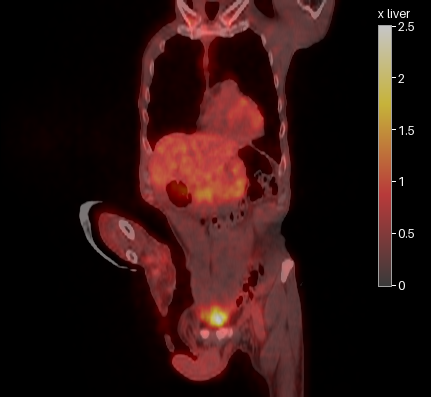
[18F]FDG PET/CT, coronal slice; fused image.
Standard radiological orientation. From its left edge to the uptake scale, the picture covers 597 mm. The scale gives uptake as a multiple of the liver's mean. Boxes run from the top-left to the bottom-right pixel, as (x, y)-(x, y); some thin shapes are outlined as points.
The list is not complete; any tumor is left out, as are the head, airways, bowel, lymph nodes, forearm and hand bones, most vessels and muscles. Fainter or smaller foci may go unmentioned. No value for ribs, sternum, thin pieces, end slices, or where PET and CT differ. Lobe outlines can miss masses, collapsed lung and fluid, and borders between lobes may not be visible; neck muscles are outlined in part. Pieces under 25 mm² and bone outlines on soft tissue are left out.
The plane lies in the front part of the trunk.
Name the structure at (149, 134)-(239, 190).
Liver, here 0.9 times the whole liver's mean.
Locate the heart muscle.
Outline (240, 100) (252, 100) (253, 103) (257, 103) (264, 119) (264, 130) (261, 137) (254, 137) (253, 140) (242, 140) (232, 127) (231, 113) (236, 103) (239, 103).
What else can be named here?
Left iliac bone: (281, 259)-(292, 280)
Right pubic bone near the pubic tubercle: (200, 331)-(208, 337)
Left pubic bone near the pubic tubercle: (216, 328)-(232, 340)
Lower lobe of the right lung: (150, 138)-(155, 146)
Stomach with its contents: (208, 159)-(245, 212); about 0.9 x liver
Lower lobe of the left lung: (256, 119)-(280, 162)
Left humerus: (298, 0)-(325, 18); about 0.3 x liver
Upper lobe of the left lung: (209, 31)-(277, 133); about 0.2 x liver
Sternum: (192, 25)-(229, 37)
Left clavicle: (220, 0)-(247, 27); about 0.7 x liver
Right ventricle: (203, 84)-(243, 140); about 0.6 x liver
Middle lobe of the right lung: (148, 81)-(203, 140); about 0.2 x liver
Left ventricle: (238, 106)-(260, 137); about 0.8 x liver
Left external iliac or femoral artery: (252, 306)-(263, 337); about 0.6 x liver
Left ribs: (242, 22)-(247, 30) and (262, 34)-(265, 46) and (269, 53)-(272, 65) and (274, 75)-(277, 87) and (278, 100)-(280, 112) and (280, 125)-(284, 137) and (279, 156)-(285, 171)
Right clavicle: (178, 0)-(200, 27); about 0.9 x liver
Right ribs: (160, 41)-(163, 49) and (150, 63)-(153, 74) and (146, 91)-(149, 99) and (143, 138)-(149, 149)
Upper lobe of the right lung: (153, 38)-(205, 90); about 0.2 x liver
Left iliopsoas muscle: (265, 281)-(280, 327); about 0.3 x liver
There is increased uptake at (212, 313)-(223, 324) (peak above the display maximum of 2.5 x liver).